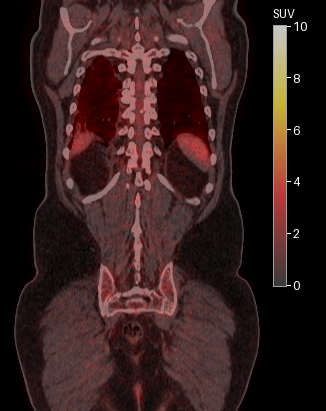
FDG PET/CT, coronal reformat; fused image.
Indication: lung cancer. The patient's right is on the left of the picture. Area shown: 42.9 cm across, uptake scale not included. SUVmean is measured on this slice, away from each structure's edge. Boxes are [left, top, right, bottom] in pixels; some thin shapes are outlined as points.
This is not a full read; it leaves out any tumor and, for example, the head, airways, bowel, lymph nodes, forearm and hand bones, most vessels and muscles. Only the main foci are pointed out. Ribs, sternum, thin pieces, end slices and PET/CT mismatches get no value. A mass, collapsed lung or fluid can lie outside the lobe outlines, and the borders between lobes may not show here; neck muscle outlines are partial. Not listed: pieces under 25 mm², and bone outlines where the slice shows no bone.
The plane lies in the back part of the trunk.
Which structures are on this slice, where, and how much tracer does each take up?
The liver is at [71, 135, 91, 153]. Left lower lobe [157, 51, 208, 144]: SUVmean about 1.0. The right lower lobe is at [73, 62, 120, 140], SUVmean about 1.5. Right upper lobe at [90, 56, 106, 65]. Spleen [176, 133, 209, 170]: SUVmean about 2.4. The left deep back muscles are at [141, 176, 186, 284] and [140, 9, 160, 48], SUVmean about 0.9. Right deep back muscles [89, 175, 133, 288] and [111, 13, 133, 48]: SUVmean about 0.9. Left gluteus maximus, [167, 282, 232, 410], SUVmean about 0.8. Right gluteus maximus [45, 278, 109, 410]: SUVmean about 0.8. Left gluteus medius: [176, 266, 188, 282]. The left ilium is at [159, 261, 176, 314], SUVmean about 1.7. Right ilium, [98, 263, 113, 312], SUVmean about 1.8. The sacrum is at [106, 285, 164, 316] and [134, 274, 139, 282], SUVmean about 1.4. The left scapula is at outline 203,0 214,0 201,24 202,33 207,39 211,56 215,81 214,87 212,87 211,83 211,64 200,30 196,25 186,27 176,20 182,19 182,22 186,24 196,23 203,14, SUVmean about 1.2. Right scapula, outline 60,8 66,9 68,22 73,28 83,28 88,24 83,31 76,31 70,39 70,57 66,72 64,71 68,59 69,36 60,16, SUVmean about 1.3. The vertebrae (parts of 16 levels) are at [136, 19, 138, 29] and [134, 32, 139, 40] and [154, 36, 157, 42] and [131, 43, 144, 52] and [118, 49, 156, 65] and [129, 62, 135, 72] and [143, 62, 149, 72] and [127, 83, 133, 95] and [144, 83, 150, 97] and [129, 98, 135, 112] and [140, 98, 150, 112] and [129, 113, 135, 123] and [143, 113, 149, 125] and [128, 128, 133, 138] and [144, 129, 150, 138] and [126, 143, 135, 164] and [142, 143, 152, 166] and [126, 160, 131, 174] and [146, 163, 150, 174] and [134, 171, 147, 185] and [146, 182, 150, 189] and [126, 184, 128, 189] and [136, 193, 139, 207] and [132, 210, 140, 232] and [134, 231, 140, 247] and [134, 248, 139, 260] and [134, 261, 139, 269], SUVmean about 1.7. Right ribs: [90, 38, 102, 44] and [104, 49, 117, 55] and [81, 51, 94, 61] and [118, 64, 125, 70] and [76, 68, 83, 76] and [123, 79, 129, 91] and [73, 84, 79, 95] and [121, 92, 128, 104] and [70, 103, 74, 113] and [123, 109, 128, 117] and [66, 124, 70, 134] and [119, 126, 127, 134] and [117, 146, 124, 153] and [62, 148, 67, 159] and outline 117,173 117,177 109,189 98,198 83,204 82,201 85,197 92,197 93,195 97,195 101,191 105,190 113,179 113,176 and [66, 178, 70, 189]. Left ribs: [167, 34, 187, 44] and [158, 49, 167, 55] and [186, 53, 196, 61] and [151, 64, 160, 70] and [195, 69, 202, 78] and [150, 79, 156, 87] and [200, 86, 206, 97] and [150, 92, 155, 104] and [205, 107, 210, 117] and [150, 109, 156, 119] and [151, 128, 158, 134] and [209, 129, 214, 140] and [154, 146, 160, 153] and [212, 154, 215, 164] and [157, 173, 168, 187] and [207, 184, 211, 192] and [188, 199, 199, 205].